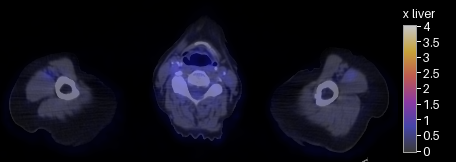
[18F]FDG PET/CT, axial slice; fused image.
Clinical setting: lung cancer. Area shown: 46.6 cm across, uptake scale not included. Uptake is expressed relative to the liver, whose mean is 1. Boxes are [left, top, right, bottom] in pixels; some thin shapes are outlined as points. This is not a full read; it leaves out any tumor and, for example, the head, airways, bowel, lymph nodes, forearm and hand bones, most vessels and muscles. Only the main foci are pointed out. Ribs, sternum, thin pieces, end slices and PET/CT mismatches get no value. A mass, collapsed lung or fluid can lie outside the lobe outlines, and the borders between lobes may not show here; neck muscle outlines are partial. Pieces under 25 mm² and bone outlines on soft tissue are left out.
Level of the middle cervical spine.
| Structure | Location | Uptake |
|---|---|---|
| left humerus | [315, 80, 338, 105] | mean uptake 0.3 times the liver's |
| right humerus | [55, 76, 77, 99] | mean uptake 0.2 times the liver's |
| cervical vertebra | [188, 71, 208, 85] and [176, 72, 181, 75] and [172, 77, 187, 93] and [205, 86, 221, 95] | - |